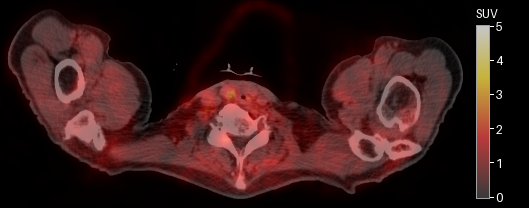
FDG PET/CT, axial slice; fused image.
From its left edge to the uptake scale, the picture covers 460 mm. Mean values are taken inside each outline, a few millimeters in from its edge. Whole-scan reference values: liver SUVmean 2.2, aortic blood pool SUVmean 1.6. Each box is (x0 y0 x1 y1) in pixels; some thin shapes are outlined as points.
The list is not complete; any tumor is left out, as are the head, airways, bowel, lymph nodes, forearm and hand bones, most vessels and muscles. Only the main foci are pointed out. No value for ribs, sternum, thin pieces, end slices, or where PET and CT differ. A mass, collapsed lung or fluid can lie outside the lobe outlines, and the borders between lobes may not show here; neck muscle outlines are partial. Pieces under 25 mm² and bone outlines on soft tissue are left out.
Level of the lower cervical spine.
The left deep back muscles (part) are at (248 148 277 173), SUVmean 1.3. The right deep back muscles (part) are at (197 146 230 171), SUVmean 1.2. Left clavicle (348 131 383 160): SUVmean 0.7. The right clavicle is at (92 123 104 149). The left humerus is at (377 76 420 134), SUVmean 0.6. Right humerus, (55 59 84 105), SUVmean 0.6. Left scapula, (380 133 419 159), SUVmean 1.1. Right scapula (64 110 95 142): SUVmean 1.0. Cervical vertebrae (parts of two levels), outline 228,105 247,112 252,120 265,115 268,126 266,128 262,121 258,121 256,130 250,134 214,132 215,139 228,140 241,157 252,143 267,140 243,157 240,168 237,157 228,148 209,142 214,130 211,123 221,130 223,123 217,121 217,117 and (246 129 268 147) and (214 132 230 141) and (237 176 243 187), SUVmean 1.0.